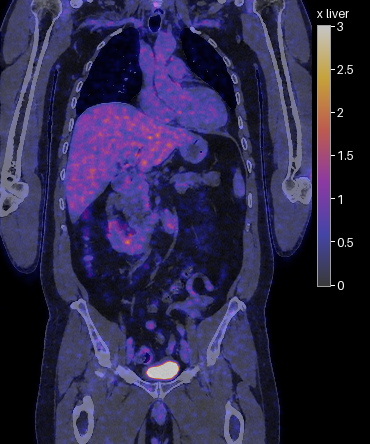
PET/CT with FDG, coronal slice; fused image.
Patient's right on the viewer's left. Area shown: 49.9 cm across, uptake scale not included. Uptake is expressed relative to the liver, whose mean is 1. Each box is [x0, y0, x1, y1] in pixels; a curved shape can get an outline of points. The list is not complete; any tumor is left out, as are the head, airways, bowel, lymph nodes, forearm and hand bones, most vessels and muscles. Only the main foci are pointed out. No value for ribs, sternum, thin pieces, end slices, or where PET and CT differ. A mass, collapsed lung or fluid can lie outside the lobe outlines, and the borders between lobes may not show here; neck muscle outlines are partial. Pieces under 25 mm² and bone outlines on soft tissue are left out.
The plane lies in the middle of the trunk.
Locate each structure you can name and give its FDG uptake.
[{"structure": "bladder", "location": "[142, 356, 179, 379]", "uptake": "peak above the display maximum of 3 x liver"}, {"structure": "liver", "location": "[65, 101, 192, 222]", "uptake": "here 1.0 times the whole liver's mean"}, {"structure": "lower lobe of the right lung", "location": "[77, 106, 86, 114]"}, {"structure": "middle lobe of the right lung", "location": "[76, 75, 140, 110]", "uptake": "about 0.2 x liver"}, {"structure": "upper lobe of the left lung", "location": "[180, 29, 235, 107]", "uptake": "about 0.2 x liver"}, {"structure": "upper lobe of the right lung", "location": "[89, 28, 140, 79]", "uptake": "about 0.2 x liver"}, {"structure": "pancreas", "location": "[122, 175, 148, 227] and [174, 171, 218, 192]", "uptake": "about 0.5 x liver"}, {"structure": "spleen", "location": "[233, 170, 244, 195]", "uptake": "about 0.6 x liver"}, {"structure": "stomach with its contents", "location": "[178, 133, 207, 162]", "uptake": "about 0.5 x liver"}, {"structure": "heart muscle", "location": "outline 192,84 209,86 221,96 227,111 227,118 226,122 217,129 193,129 181,124 175,118 172,106 177,108 190,123 197,125 215,124 221,118 222,113 218,99 208,90 195,90 186,94 181,89 186,85", "uptake": "about 0.5 x liver"}, {"structure": "right atrium", "location": "[139, 85, 170, 119]", "uptake": "about 0.8 x liver"}, {"structure": "left ventricle", "location": "[171, 90, 221, 124]", "uptake": "about 0.7 x liver"}, {"structure": "aorta", "location": "[154, 36, 176, 99]", "uptake": "about 0.8 x liver"}, {"structure": "left iliac artery", "location": "[180, 339, 185, 347]"}, {"structure": "right iliac artery", "location": "[127, 338, 131, 347]"}, {"structure": "left external iliac or femoral vein", "location": "[179, 345, 187, 362]", "uptake": "about 0.7 x liver"}, {"structure": "right external iliac or femoral vein", "location": "[126, 346, 133, 362]"}, {"structure": "portal or splenic vein", "location": "[128, 148, 137, 159] and [168, 174, 176, 183] and [133, 175, 143, 180]"}, {"structure": "pulmonary artery", "location": "[165, 58, 184, 77]", "uptake": "about 0.8 x liver"}, {"structure": "left gluteus medius", "location": "[232, 314, 253, 364]", "uptake": "about 0.3 x liver"}, {"structure": "right gluteus medius", "location": "[57, 319, 78, 377]", "uptake": "about 0.2 x liver"}, {"structure": "left gluteus minimus", "location": "[223, 321, 239, 368]", "uptake": "about 0.2 x liver"}, {"structure": "right gluteus minimus", "location": "[77, 314, 89, 358]", "uptake": "about 0.2 x liver"}, {"structure": "left iliopsoas muscle", "location": "[186, 300, 228, 362] and [211, 374, 231, 410]", "uptake": "about 0.2 x liver"}, {"structure": "right iliopsoas muscle", "location": "[89, 306, 125, 362] and [93, 385, 104, 409]", "uptake": "about 0.2 x liver"}, {"structure": "left iliac bone and acetabulum", "location": "outline 233,296 238,300 242,300 245,307 244,309 236,310 228,320 218,353 213,360 208,362 208,345 222,322 229,307 229,301", "uptake": "about 0.4 x liver"}, {"structure": "left pubis", "location": "[159, 371, 190, 397]", "uptake": "about 0.3 x liver"}, {"structure": "right iliac bone and acetabulum", "location": "outline 79,298 84,300 90,320 99,337 106,345 108,363 111,367 99,362 95,355 85,320 79,311 70,305", "uptake": "about 0.4 x liver"}, {"structure": "right pubis", "location": "outline 118,368 132,371 147,383 156,383 156,397 152,397 140,385 127,382 119,374", "uptake": "about 0.5 x liver"}, {"structure": "left clavicle", "location": "[218, 0, 224, 3]"}, {"structure": "left femur", "location": "[224, 401, 243, 443]", "uptake": "about 0.3 x liver"}, {"structure": "right femur", "location": "[72, 395, 92, 443] and [96, 368, 102, 375]", "uptake": "about 0.2 x liver"}, {"structure": "left humerus", "location": "outline 253,0 284,0 284,7 280,16 282,44 284,45 291,93 298,113 301,134 301,164 294,175 294,178 298,181 298,187 294,192 287,194 283,192 282,187 289,164 285,116 283,115 280,90 278,89 278,81 269,46 266,42 264,26 257,13 253,10", "uptake": "about 0.2 x liver"}, {"structure": "right humerus", "location": "outline 32,0 61,0 62,10 50,28 45,52 34,83 33,97 29,105 29,114 24,131 22,149 20,150 20,170 18,171 18,179 27,185 27,190 26,194 21,195 6,190 1,183 1,169 6,141 9,137 9,128 19,94 21,93 21,86 23,85 30,57 30,49 32,48 32,40 34,39 35,15 30,9", "uptake": "about 0.2 x liver"}, {"structure": "left scapula", "location": "[235, 0, 243, 4]"}, {"structure": "right scapula", "location": "[70, 0, 81, 7]"}, {"structure": "right ribs", "location": "[110, 29, 121, 34] and [96, 41, 104, 49] and [86, 61, 91, 70] and [76, 81, 81, 90] and [71, 98, 76, 107] and [68, 119, 72, 130] and [63, 141, 67, 153] and [60, 169, 64, 179] and [59, 198, 62, 208]"}, {"structure": "left ribs", "location": "[190, 28, 199, 33] and [208, 39, 215, 45] and [222, 58, 229, 65] and [230, 74, 236, 83] and [235, 93, 239, 103] and [238, 115, 242, 128] and [241, 138, 246, 149] and [247, 160, 250, 172] and [249, 194, 250, 207]"}]